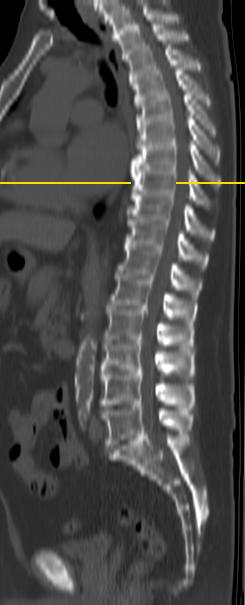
Sagittal CT along the spine; the yellow line, broken over the vertebra, marks the level of the next picture.
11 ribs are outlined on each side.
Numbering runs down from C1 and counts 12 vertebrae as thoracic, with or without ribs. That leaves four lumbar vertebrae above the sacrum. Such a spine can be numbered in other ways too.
The line runs through the body of T8.
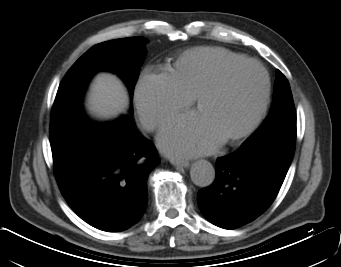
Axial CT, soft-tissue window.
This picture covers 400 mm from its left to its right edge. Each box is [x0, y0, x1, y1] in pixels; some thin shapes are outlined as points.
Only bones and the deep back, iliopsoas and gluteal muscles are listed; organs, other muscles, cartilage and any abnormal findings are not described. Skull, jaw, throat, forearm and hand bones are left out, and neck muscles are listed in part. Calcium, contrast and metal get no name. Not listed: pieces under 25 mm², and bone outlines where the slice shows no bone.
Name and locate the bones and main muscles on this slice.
[{"structure": "part of T7", "location": "[170, 237, 173, 245]"}, {"structure": "T8 vertebra", "location": "[145, 173, 198, 235]"}, {"structure": "left 5th rib", "location": "outline 268,49 285,66 290,74 289,77 263,56"}, {"structure": "left 6th rib", "location": "[297, 107, 304, 139]"}, {"structure": "left 7th rib", "location": "outline 291,166 294,167 294,171 290,184 275,207 277,196"}, {"structure": "left 8th rib", "location": "outline 189,207 193,213 211,225 222,230 238,233 220,235 201,228 188,211"}, {"structure": "right 6th rib", "location": "[48, 79, 57, 107]"}, {"structure": "right 7th rib", "location": "[43, 139, 52, 167]"}, {"structure": "right 8th rib", "location": "outline 63,206 96,230 128,235 120,239 96,237 78,226 64,211"}, {"structure": "sternum", "location": "[169, 29, 187, 39]"}, {"structure": "left deep back muscles", "location": "[176, 227, 212, 245]"}, {"structure": "right deep back muscles", "location": "[133, 228, 168, 245]"}]